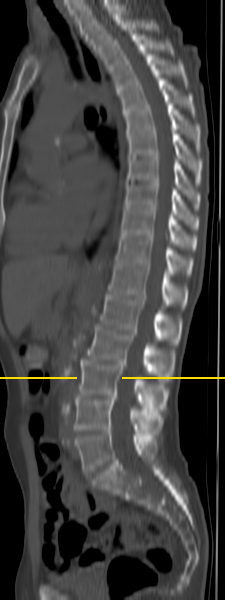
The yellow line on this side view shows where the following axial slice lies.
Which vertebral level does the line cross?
The slice is at L3.
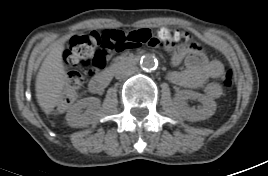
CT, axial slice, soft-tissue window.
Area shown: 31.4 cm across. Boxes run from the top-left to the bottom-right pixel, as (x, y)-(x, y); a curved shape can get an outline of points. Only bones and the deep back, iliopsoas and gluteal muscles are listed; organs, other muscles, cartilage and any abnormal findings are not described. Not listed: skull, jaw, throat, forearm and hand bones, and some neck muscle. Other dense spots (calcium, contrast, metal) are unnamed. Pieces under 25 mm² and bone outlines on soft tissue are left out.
Labeled structures:
- Part of L2: (134, 139)-(145, 151) and (126, 120)-(134, 130) and (146, 122)-(153, 129)
- L3 vertebra: outline (137, 75) (143, 75) (154, 83) (155, 111) (174, 123) (166, 121) (156, 130) (154, 123) (147, 118) (149, 109) (146, 106) (132, 106) (129, 114) (134, 119) (127, 119) (121, 131) (117, 130) (118, 124) (114, 120) (100, 120) (118, 115) (125, 109) (123, 85)
- Left deep back muscles: (147, 127)-(199, 155)
- Right deep back muscles: (75, 127)-(132, 155)
- Left psoas: (161, 84)-(179, 116)
- Right psoas: (101, 88)-(116, 114)